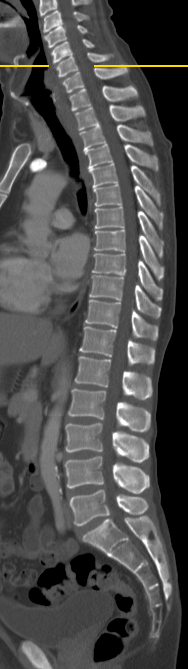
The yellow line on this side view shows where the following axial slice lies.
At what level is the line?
The line crosses the C6 vertebral body.
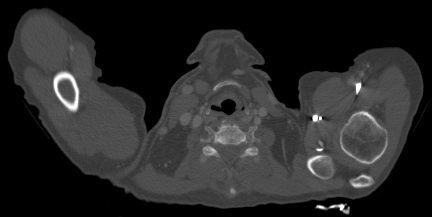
Transverse CT slice, bone window.
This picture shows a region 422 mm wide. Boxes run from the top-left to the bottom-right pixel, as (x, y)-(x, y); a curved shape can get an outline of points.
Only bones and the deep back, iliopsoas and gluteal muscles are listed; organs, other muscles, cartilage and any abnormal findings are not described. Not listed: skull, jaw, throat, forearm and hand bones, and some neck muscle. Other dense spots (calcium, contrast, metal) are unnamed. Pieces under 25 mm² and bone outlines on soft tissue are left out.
The C6 vertebra is at (206, 125)-(259, 144) and (240, 151)-(257, 156) and (203, 151)-(219, 156) and (201, 139)-(209, 141). Part of C7 at (203, 146)-(216, 152) and (247, 146)-(257, 150). Left clavicle at (306, 154)-(334, 178). Left humerus at (339, 109)-(387, 164). Right humerus at (53, 69)-(79, 112). The left scapula is at (350, 174)-(373, 187). The left deep back muscles (part) are at (238, 162)-(262, 187). Right deep back muscles (part): (195, 163)-(220, 184).